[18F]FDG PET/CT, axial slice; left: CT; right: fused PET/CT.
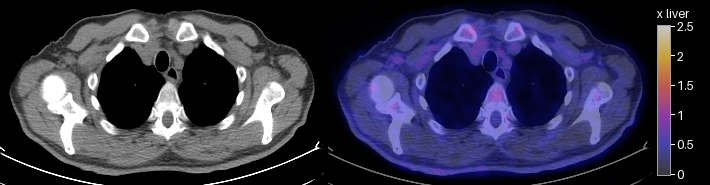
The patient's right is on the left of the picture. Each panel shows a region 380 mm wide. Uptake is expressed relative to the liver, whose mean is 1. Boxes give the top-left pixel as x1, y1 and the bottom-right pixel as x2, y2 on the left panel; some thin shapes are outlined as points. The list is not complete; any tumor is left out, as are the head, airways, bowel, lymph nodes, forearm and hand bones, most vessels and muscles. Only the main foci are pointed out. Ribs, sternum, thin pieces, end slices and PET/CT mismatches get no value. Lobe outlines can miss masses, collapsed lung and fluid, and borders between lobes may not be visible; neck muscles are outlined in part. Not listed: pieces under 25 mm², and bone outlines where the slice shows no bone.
Thoracic level.
| Structure | Location | Uptake |
|---|---|---|
| upper lobe of the left lung | x1=178 y1=46 x2=236 y2=124 | about 0.2 x liver |
| upper lobe of the right lung | x1=98 y1=48 x2=163 y2=128 | about 0.2 x liver |
| left paraspinal muscles | x1=172 y1=131 x2=195 y2=149 | about 0.3 x liver |
| right paraspinal muscles | x1=137 y1=133 x2=164 y2=152 | about 0.3 x liver |
| left clavicle | x1=176 y1=23 x2=199 y2=40 | about 0.6 x liver |
| right clavicle | x1=123 y1=24 x2=148 y2=41 | about 0.7 x liver |
| right humerus | x1=40 y1=74 x2=68 y2=106 | about 0.4 x liver |
| left scapula | x1=248 y1=81 x2=284 y2=142 | about 0.5 x liver |
| right scapula | outline 69,93 76,102 88,109 88,113 71,129 71,153 65,150 59,135 64,116 48,107 61,101 | about 0.5 x liver |
| vertebrae (parts of two levels) | x1=155 y1=84 x2=179 y2=109 and x1=152 y1=109 x2=185 y2=138 | about 0.8 x liver |
| right ribs | x1=107 y1=43 x2=123 y2=61 and x1=89 y1=75 x2=97 y2=89 and x1=91 y1=97 x2=99 y2=109 and x1=149 y1=108 x2=155 y2=119 and x1=102 y1=120 x2=115 y2=133 | - |
| left ribs | x1=204 y1=38 x2=222 y2=55 and x1=236 y1=68 x2=245 y2=82 and x1=236 y1=92 x2=243 y2=104 and x1=180 y1=108 x2=187 y2=119 and x1=219 y1=116 x2=232 y2=129 | - |